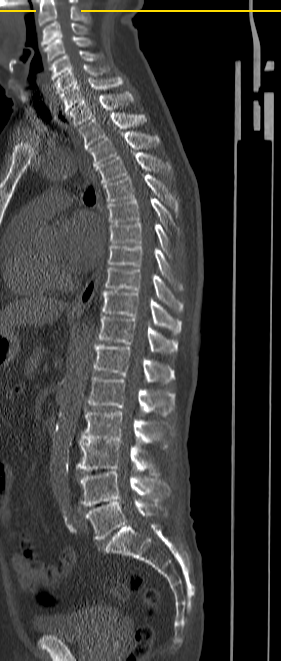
The yellow line on this side view shows where the following axial slice lies.
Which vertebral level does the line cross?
Level: C2.
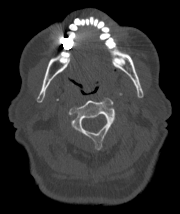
Transverse CT slice, bone window.
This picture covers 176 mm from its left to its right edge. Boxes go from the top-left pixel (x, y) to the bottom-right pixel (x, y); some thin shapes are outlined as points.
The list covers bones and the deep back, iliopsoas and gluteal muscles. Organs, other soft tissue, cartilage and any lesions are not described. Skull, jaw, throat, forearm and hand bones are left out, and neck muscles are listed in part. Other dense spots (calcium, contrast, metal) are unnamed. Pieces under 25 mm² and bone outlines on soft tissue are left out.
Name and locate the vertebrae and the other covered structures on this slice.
C2: (69, 98) to (113, 148)